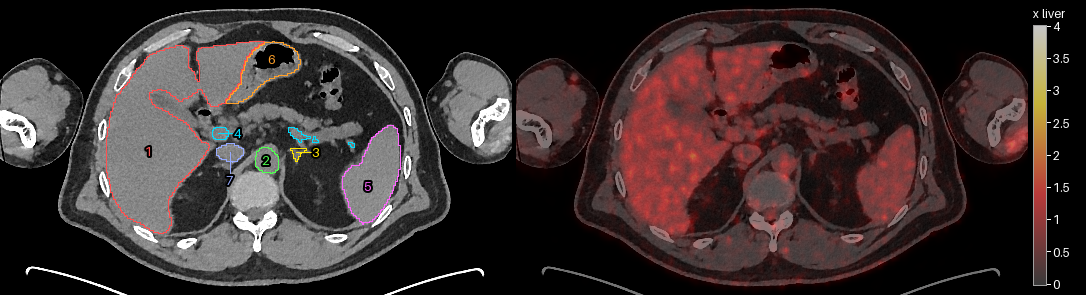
FDG PET/CT, axial slice; CT on the left, PET fused with CT on the right.
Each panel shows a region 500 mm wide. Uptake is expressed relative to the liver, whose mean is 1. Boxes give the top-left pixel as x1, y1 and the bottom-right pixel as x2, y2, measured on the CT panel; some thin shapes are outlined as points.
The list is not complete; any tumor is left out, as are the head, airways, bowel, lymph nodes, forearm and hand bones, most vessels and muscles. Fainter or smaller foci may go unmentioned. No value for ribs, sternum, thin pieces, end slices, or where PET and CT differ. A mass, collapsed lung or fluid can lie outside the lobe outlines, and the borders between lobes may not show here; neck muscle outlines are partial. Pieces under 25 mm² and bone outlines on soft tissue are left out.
The slice passes through the abdomen.
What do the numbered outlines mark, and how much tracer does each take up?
1: liver, mean uptake on this slice 1.0 times the whole liver's mean
2: aorta, mean uptake 0.8 times the liver's
3: left adrenal gland
4: portal and splenic vein
5: spleen, mean uptake 0.8 times the liver's
6: stomach, mean uptake 0.3 times the liver's
7: inferior vena cava, mean uptake 0.7 times the liver's
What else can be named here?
Right adrenal gland: x1=215 y1=162 x2=231 y2=169
Gallbladder: x1=150 y1=90 x2=191 y2=123
Pancreas: x1=236 y1=102 x2=352 y2=142; mean uptake 0.4 times the liver's
Left deep back muscles: x1=263 y1=226 x2=334 y2=265; mean uptake 0.2 times the liver's
Right deep back muscles: x1=180 y1=228 x2=251 y2=267; mean uptake 0.2 times the liver's
Left humerus: x1=471 y1=93 x2=509 y2=147; mean uptake 0.2 times the liver's
Right humerus: x1=0 y1=107 x2=36 y2=149; mean uptake 0.2 times the liver's
Vertebrae (parts of two levels): x1=238 y1=171 x2=271 y2=181 and x1=264 y1=210 x2=277 y2=218 and x1=235 y1=211 x2=246 y2=221 and outline 273,219 275,219 274,225 265,228 261,234 261,248 258,252 252,247 255,236 246,228 239,228 235,222 246,222 257,226 264,220
Right ribs: x1=114 y1=68 x2=130 y2=90 and x1=98 y1=120 x2=105 y2=139 and x1=100 y1=172 x2=108 y2=196 and x1=134 y1=226 x2=157 y2=242 and x1=178 y1=238 x2=196 y2=247
Left ribs: x1=378 y1=68 x2=394 y2=90 and x1=405 y1=108 x2=410 y2=125 and x1=403 y1=155 x2=410 y2=177 and x1=372 y1=205 x2=391 y2=227 and x1=324 y1=234 x2=345 y2=242